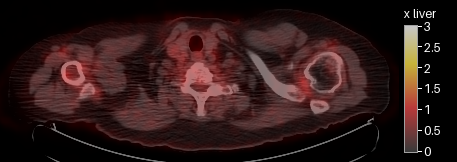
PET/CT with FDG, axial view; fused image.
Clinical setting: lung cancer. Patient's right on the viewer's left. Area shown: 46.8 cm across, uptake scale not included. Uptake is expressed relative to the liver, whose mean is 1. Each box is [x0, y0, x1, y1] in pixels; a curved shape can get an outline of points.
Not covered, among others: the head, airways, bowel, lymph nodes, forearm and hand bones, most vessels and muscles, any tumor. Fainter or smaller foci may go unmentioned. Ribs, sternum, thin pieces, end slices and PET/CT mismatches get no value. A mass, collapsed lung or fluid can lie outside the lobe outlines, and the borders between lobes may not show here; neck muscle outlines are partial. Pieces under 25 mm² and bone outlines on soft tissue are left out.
Level of the thoracic inlet.
Left thyroid lobe at [204, 35, 216, 54]. Right thyroid lobe: [176, 36, 187, 55]. The left deep back muscles are at [206, 97, 229, 116]. Right deep back muscles: [169, 91, 193, 112]. Left clavicle at outline 257,60 278,82 299,88 304,93 303,98 291,99 274,90. Left humerus: [305, 53, 341, 92]. Right humerus: [62, 61, 83, 85]. Left scapula: [311, 99, 327, 112]. Right scapula: [80, 84, 93, 97]. The vertebrae (parts of three levels) are at [191, 63, 201, 69] and outline 200,66 211,73 211,79 204,83 191,82 189,87 199,93 208,89 212,92 203,102 203,114 197,113 198,103 193,95 171,83 185,82 187,72 and [209, 85, 231, 94].